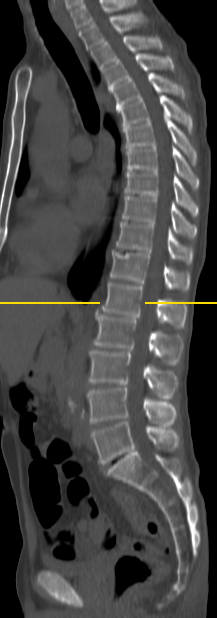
Sagittal CT along the spine; the yellow line, broken over the vertebra, marks the level of the next picture.
The slice is at L1.
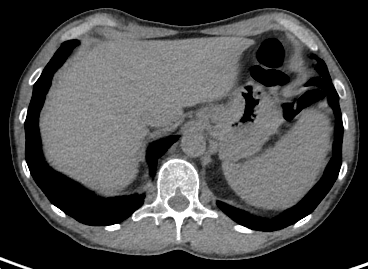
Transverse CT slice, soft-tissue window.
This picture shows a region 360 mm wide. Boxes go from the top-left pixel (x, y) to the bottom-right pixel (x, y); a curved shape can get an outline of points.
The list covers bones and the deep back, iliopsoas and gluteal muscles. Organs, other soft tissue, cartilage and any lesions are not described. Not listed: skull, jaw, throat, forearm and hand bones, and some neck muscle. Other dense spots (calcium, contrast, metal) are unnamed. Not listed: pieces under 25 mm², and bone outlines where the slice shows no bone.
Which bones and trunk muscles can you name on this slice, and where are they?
Anatomy:
L1 vertebra: outline (170, 160) (182, 160) (192, 166) (198, 178) (198, 202) (216, 215) (205, 216) (200, 223) (185, 215) (178, 237) (172, 215) (165, 216) (157, 224) (151, 215) (133, 219) (136, 211) (156, 200) (159, 172)
Left 8th rib: (335, 81) to (345, 97)
Left 9th rib: (343, 114) to (347, 128)
Left 10th rib: (339, 163) to (346, 179)
Left 11th rib: (295, 216) to (310, 226)
Left 12th rib: (235, 225) to (250, 232)
Right 8th rib: (29, 68) to (40, 84)
Right 9th rib: (19, 108) to (26, 122)
Right 10th rib: (22, 161) to (28, 177)
Right 11th rib: (51, 206) to (64, 216)
Right 12th rib: (106, 225) to (119, 230)
Left deep back muscles: (183, 220) to (260, 250)
Right deep back muscles: (108, 222) to (174, 246)